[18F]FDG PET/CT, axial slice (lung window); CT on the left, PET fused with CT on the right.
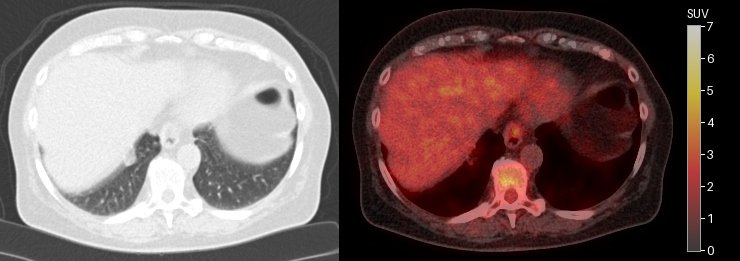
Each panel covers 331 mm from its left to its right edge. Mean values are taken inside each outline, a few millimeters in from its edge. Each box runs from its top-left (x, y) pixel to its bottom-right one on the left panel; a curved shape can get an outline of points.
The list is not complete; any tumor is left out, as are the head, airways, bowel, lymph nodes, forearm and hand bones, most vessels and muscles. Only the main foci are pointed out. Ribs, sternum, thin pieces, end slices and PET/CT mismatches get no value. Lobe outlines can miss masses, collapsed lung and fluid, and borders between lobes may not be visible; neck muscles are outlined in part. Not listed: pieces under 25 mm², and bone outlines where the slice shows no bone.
Lower chest and upper abdomen.
[{"structure": "liver", "location": "(38, 54) to (181, 187)", "uptake": "SUVmean 2.5"}, {"structure": "left lower lobe", "location": "(193, 123) to (297, 210) and (287, 89) to (295, 111)", "uptake": "SUVmean 0.4, well below the liver"}, {"structure": "right lower lobe", "location": "outline (144, 132) (158, 135) (160, 151) (149, 161) (140, 191) (130, 207) (101, 216) (76, 207) (62, 196) (59, 189) (83, 191) (114, 171) (119, 164) (126, 163) (133, 144)", "uptake": "SUVmean 0.8, well below the liver"}, {"structure": "myocardium", "location": "(184, 71) to (230, 123)"}, {"structure": "right ventricle", "location": "(188, 64) to (212, 82)"}, {"structure": "aorta", "location": "(178, 144) to (200, 168)", "uptake": "SUVmean 1.3, below the liver"}, {"structure": "inferior vena cava", "location": "(135, 111) to (155, 128)", "uptake": "SUVmean 1.8, below the liver"}, {"structure": "left deep back muscles", "location": "(173, 212) to (223, 233)", "uptake": "SUVmean 0.9"}, {"structure": "right deep back muscles", "location": "(118, 214) to (164, 236)", "uptake": "SUVmean 1.0"}, {"structure": "vertebrae (parts of two levels)", "location": "(141, 158) to (197, 216) and (165, 214) to (172, 227)", "uptake": "SUVmean 3.1"}, {"structure": "right ribs", "location": "(71, 46) to (80, 54) and (36, 68) to (46, 85) and (30, 109) to (37, 128) and (36, 161) to (60, 202) and outline (149, 193) (148, 200) (138, 215) (118, 222) (108, 220) (134, 208) (147, 199)"}, {"structure": "left ribs", "location": "(257, 49) to (269, 59) and (285, 68) to (295, 82) and (296, 103) to (303, 119) and (288, 144) to (301, 177) and (191, 199) to (202, 211) and (209, 210) to (249, 219)"}]